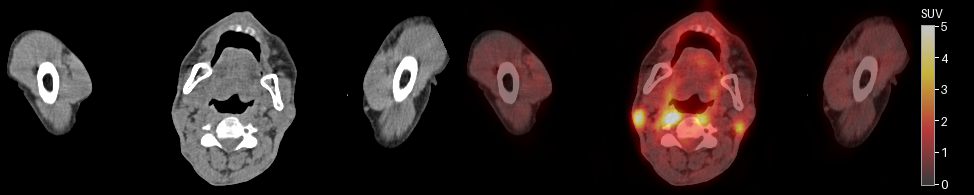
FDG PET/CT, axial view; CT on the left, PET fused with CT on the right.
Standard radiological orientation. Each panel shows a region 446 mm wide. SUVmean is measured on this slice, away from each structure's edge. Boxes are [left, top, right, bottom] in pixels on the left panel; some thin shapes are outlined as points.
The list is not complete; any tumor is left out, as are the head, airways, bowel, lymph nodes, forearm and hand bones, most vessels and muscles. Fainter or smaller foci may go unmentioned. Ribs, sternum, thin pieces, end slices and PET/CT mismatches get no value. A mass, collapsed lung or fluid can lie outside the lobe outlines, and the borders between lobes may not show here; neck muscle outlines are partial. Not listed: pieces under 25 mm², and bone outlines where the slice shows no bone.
Level of the middle cervical spine.
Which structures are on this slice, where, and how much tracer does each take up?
Left humerus, [393, 55, 417, 101], SUVmean 0.5. The right humerus is at [38, 61, 58, 103], SUVmean 0.3. Cervical vertebra, [216, 116, 257, 149] and [203, 125, 209, 129] and [203, 134, 220, 146], SUVmean 2.0.
There is a focus of increased uptake at the level of the middle of the neck, right of the midline, next to the spine (peak above SUV 5, the top of the scale), at [195, 90, 223, 128]. There is a focus of increased uptake at the level of the middle of the neck, far right of the midline (peak SUV 4.9 in this picture), at [172, 109, 184, 127]. Focal uptake at the level of the middle of the neck, left of the midline, next to the spine, at [234, 112, 249, 124]: peak SUV 4.2 in this picture. There is a focus of increased uptake at the level of the middle of the neck, far left of the midline (peak SUV 3.7 in this picture), at [275, 122, 283, 132]. At the edge of a vertebra, degenerative change or muscle can take up FDG; infection, inflammation or a tumor can look the same.